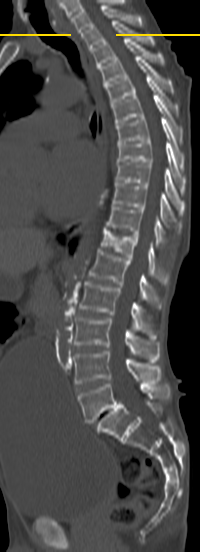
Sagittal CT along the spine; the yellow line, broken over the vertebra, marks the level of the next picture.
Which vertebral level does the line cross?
Level: T2.
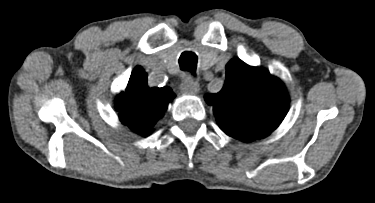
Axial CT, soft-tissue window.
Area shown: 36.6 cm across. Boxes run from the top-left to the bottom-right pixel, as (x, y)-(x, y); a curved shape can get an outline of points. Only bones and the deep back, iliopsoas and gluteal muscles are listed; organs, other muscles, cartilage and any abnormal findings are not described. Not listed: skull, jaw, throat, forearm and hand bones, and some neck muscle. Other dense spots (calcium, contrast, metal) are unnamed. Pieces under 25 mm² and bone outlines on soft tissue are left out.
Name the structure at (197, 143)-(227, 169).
Left deep back muscles.
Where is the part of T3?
At (197, 125)-(222, 149) and (157, 136)-(171, 149) and (172, 126)-(182, 133).
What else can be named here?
Left 1st rib: (238, 46)-(259, 65)
Left 3rd rib: outline (298, 102) (299, 108) (293, 124) (279, 138) (268, 142) (272, 133) (288, 115) (289, 109) and (209, 122)-(227, 143)
Right 2nd rib: (98, 102)-(119, 125)
Right 3rd rib: (137, 132)-(159, 147)
Right humerus: (38, 96)-(49, 104)
Right clavicle: (137, 24)-(175, 53)
Left 2nd rib: (269, 63)-(290, 81)
Left scapula: outline (333, 107) (337, 114) (320, 125) (304, 156) (305, 164) (313, 170) (311, 177) (300, 182) (297, 166) (282, 162) (267, 165) (257, 175) (247, 175) (266, 160) (298, 154) (314, 134) (318, 113)
Right deep back muscles: (154, 142)-(185, 165)
T2 vertebra: (172, 96)-(205, 119) and (172, 131)-(202, 156)
Right 1st rib: (111, 69)-(130, 93)
Right scapula: outline (50, 98) (60, 99) (66, 113) (117, 157) (70, 133) (63, 141) (64, 166) (51, 164) (48, 144) (56, 129) (38, 115) (41, 104)
Left clavicle: (201, 21)-(227, 49)